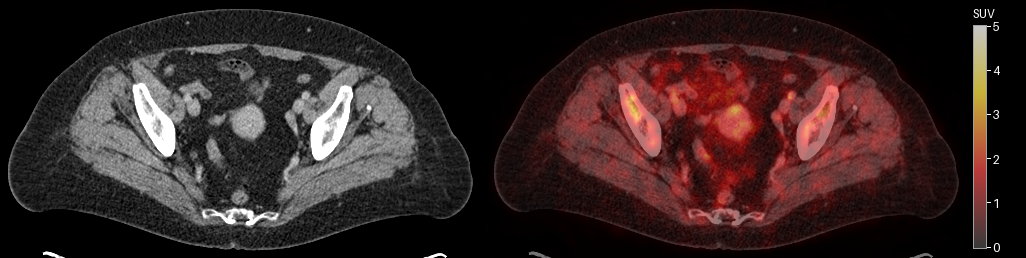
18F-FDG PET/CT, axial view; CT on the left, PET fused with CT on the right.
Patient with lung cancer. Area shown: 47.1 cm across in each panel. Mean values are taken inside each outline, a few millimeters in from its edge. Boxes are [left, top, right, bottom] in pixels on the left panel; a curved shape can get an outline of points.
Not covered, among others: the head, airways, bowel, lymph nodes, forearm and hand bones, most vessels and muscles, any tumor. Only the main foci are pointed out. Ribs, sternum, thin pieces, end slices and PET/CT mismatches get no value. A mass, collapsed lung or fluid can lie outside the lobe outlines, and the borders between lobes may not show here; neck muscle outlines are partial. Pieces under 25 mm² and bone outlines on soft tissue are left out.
Pelvic level.
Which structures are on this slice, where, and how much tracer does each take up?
Structures:
Left iliac artery: [302, 91, 309, 99]
Right iliac artery: [184, 94, 190, 100]
Left iliac vein: [293, 98, 304, 113]
Right iliac vein: [187, 100, 200, 116]
Left gluteus maximus: outline 378,157 397,158 400,165 390,176 359,183 327,197 300,216 288,216 290,201 318,178 341,167; SUVmean 0.8
Right gluteus maximus: outline 79,146 98,147 177,181 197,206 200,219 188,219 161,200 97,171 82,159; SUVmean 0.8
Left gluteus medius: [333, 89, 412, 165]; SUVmean 1.0
Right gluteus medius: outline 101,81 106,81 109,86 110,108 116,119 140,141 158,165 151,165 115,148 77,143 74,121; SUVmean 0.9
Left gluteus minimus: outline 362,86 372,91 366,119 354,139 339,150 355,116 356,94; SUVmean 1.0
Right gluteus minimus: outline 117,77 126,81 133,110 149,137 149,145 134,131 117,106 114,97; SUVmean 0.8
Left iliopsoas: outline 347,67 354,67 357,71 354,82 339,86 334,100 320,116 305,119 302,114 305,100 317,94 333,75; SUVmean 0.9
Right iliopsoas: [133, 66, 183, 120]; SUVmean 1.0
Left hip bone: [311, 86, 352, 159]; SUVmean 1.6
Right hip bone: [133, 83, 173, 156]; SUVmean 1.8
Sacrum: [202, 209, 277, 225]